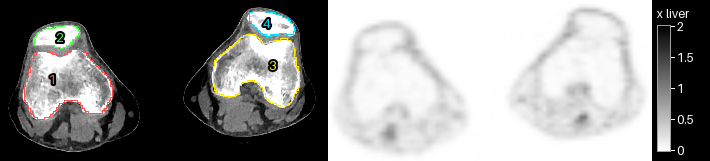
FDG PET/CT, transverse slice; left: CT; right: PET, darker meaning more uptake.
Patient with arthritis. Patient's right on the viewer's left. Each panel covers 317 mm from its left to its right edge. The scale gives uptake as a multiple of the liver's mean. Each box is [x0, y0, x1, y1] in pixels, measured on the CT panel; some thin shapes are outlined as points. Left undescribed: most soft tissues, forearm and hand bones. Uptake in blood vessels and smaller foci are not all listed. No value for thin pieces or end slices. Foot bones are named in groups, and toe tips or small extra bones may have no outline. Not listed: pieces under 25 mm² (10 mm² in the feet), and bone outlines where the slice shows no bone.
Level of the knees.
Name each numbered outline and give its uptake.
1: right femur, mean uptake 0.1 times the liver's
2: right patella, mean uptake 0.1 times the liver's
3: left femur, mean uptake 0.1 times the liver's
4: left patella, mean uptake 0.1 times the liver's